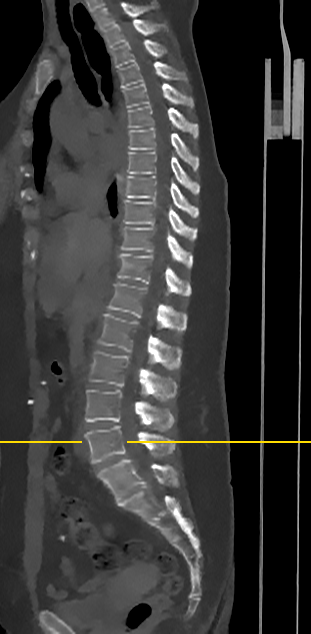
Sagittal CT along the spine; the yellow line, broken over the vertebra, marks the level of the next picture.
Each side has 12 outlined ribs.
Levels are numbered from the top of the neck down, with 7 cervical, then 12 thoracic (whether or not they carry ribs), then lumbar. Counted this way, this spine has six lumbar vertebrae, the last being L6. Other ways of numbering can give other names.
The line crosses the L5 vertebral body.
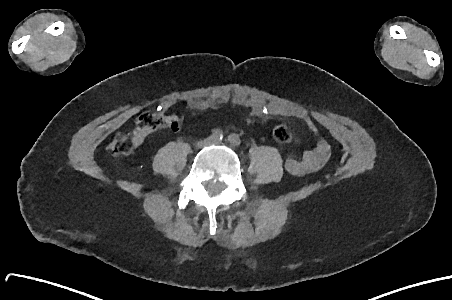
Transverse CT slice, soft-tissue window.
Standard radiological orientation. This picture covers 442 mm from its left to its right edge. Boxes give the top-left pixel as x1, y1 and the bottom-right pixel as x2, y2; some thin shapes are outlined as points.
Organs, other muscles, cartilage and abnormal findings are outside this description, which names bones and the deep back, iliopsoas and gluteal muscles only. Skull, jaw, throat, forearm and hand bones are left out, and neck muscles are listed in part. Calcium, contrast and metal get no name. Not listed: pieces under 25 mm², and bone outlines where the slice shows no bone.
Structures:
- L5 vertebra: x1=178 y1=146 x2=243 y2=234
- Left deep back muscles: x1=220 y1=201 x2=285 y2=246
- Right deep back muscles: x1=146 y1=197 x2=207 y2=243
- Left psoas: x1=249 y1=147 x2=280 y2=183
- Right psoas: x1=157 y1=141 x2=190 y2=177